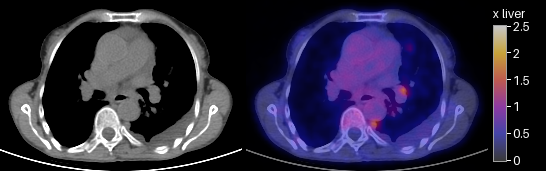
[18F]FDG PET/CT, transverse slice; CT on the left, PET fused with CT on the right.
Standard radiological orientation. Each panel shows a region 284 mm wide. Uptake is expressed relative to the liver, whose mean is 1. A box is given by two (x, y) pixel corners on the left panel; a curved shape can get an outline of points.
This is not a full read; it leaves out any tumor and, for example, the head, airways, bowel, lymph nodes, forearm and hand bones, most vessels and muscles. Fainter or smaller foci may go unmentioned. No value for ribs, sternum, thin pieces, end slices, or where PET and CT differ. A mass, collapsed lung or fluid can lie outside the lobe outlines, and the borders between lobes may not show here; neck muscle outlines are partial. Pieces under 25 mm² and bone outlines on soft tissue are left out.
Chest.
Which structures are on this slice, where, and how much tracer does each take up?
Left lower lobe (130, 91)-(193, 141): mean uptake 0.3 times the liver's. Right lower lobe, (43, 93)-(105, 145), mean uptake 0.3 times the liver's. Right middle lobe: (43, 68)-(84, 98). The left upper lobe is at (142, 23)-(196, 93), mean uptake 0.4 times the liver's. Right upper lobe, (49, 22)-(116, 71), mean uptake 0.3 times the liver's. Aorta, (97, 34)-(125, 61) and (117, 99)-(139, 121), mean uptake 0.8 times the liver's. Pulmonary artery outline (136, 40) (145, 41) (149, 47) (146, 65) (129, 72) (105, 88) (89, 90) (88, 83) (119, 63) and (153, 91)-(160, 101): mean uptake 0.8 times the liver's. Left deep back muscles (115, 144)-(141, 157): mean uptake 0.4 times the liver's. Right deep back muscles at (88, 146)-(107, 158). The left scapula is at (182, 105)-(217, 149). The right scapula is at (21, 104)-(51, 148). Sternum at (108, 13)-(139, 21). The vertebrae (parts of two levels) are at (86, 108)-(122, 150) and (105, 143)-(114, 151), mean uptake 0.9 times the liver's. The right ribs are at (49, 43)-(59, 63) and (40, 87)-(43, 97) and (39, 107)-(43, 117) and (43, 123)-(49, 134) and (69, 130)-(96, 151) and (52, 139)-(61, 150). Left ribs at (171, 23)-(198, 80) and (195, 97)-(199, 116) and (186, 121)-(193, 134) and (121, 126)-(145, 146) and (174, 136)-(182, 146) and (154, 145)-(169, 153).